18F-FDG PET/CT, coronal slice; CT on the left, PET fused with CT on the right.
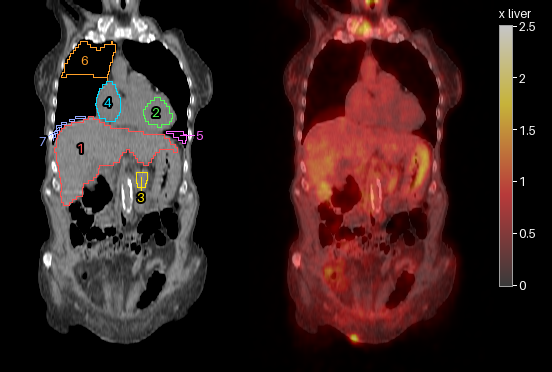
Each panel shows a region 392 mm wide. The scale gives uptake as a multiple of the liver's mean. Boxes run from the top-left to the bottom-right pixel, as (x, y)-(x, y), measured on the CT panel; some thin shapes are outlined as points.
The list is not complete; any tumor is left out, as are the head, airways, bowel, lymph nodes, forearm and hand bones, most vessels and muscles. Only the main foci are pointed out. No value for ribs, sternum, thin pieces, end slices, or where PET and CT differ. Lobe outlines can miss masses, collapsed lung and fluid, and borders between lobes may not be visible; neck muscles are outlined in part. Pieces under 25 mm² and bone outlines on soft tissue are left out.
The plane lies in the front part of the trunk.
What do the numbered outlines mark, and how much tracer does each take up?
1: liver, here 1.0 times the whole liver's mean
2: left ventricle, mean uptake 0.7 times the liver's
3: pancreas, mean uptake 1.1 times the liver's
4: right atrium, mean uptake 0.8 times the liver's
5: left lower lobe
6: right upper lobe, mean uptake 0.2 times the liver's
7: right lower lobe
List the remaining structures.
Right middle lobe: (56, 75)-(106, 124); mean uptake 0.3 times the liver's
Left upper lobe: (123, 41)-(189, 133); mean uptake 0.2 times the liver's
Stomach: (150, 150)-(179, 205); mean uptake 1.1 times the liver's
Myocardium: (132, 94)-(176, 130); mean uptake 0.6 times the liver's
Right ventricle: outline (132, 81) (140, 81) (141, 84) (145, 84) (146, 81) (151, 91) (151, 93) (143, 93) (142, 96) (136, 96) (131, 103) (131, 118) (137, 127) (115, 124) (121, 112) (121, 100) (124, 97) (129, 100) (130, 97) (135, 96) (135, 88); mean uptake 0.7 times the liver's
Aorta: (111, 59)-(128, 93) and (122, 172)-(132, 212); mean uptake 0.9 times the liver's
Pulmonary artery: (129, 72)-(146, 83)
Right ilium: (44, 253)-(50, 265)
Left clavicle: (133, 19)-(145, 33)
Right clavicle: (98, 19)-(111, 33)
Sternum: (114, 28)-(135, 37)
Right ribs: (73, 44)-(75, 49) and (61, 63)-(63, 68) and (56, 81)-(57, 90) and (53, 97)-(56, 105) and (52, 116)-(54, 121) and (49, 131)-(52, 140) and (52, 163)-(56, 171) and (53, 178)-(58, 190)
Left ribs: (163, 44)-(166, 49) and (179, 63)-(182, 68) and (187, 78)-(190, 87) and (189, 97)-(193, 102) and (187, 109)-(190, 118) and (188, 128)-(191, 140) and (184, 163)-(186, 171) and (181, 181)-(186, 190)
A focus of increased uptake lies in the lower neck, near the midline, at (117, 0)-(128, 2); peak uptake 1.9 times the liver's mean.